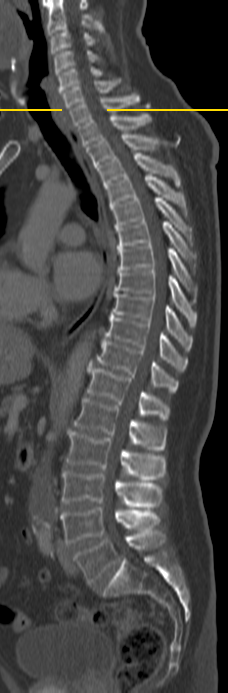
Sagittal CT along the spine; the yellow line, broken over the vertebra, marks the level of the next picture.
Level: C7.
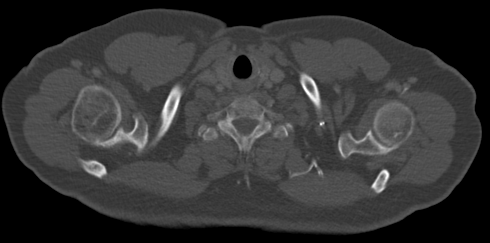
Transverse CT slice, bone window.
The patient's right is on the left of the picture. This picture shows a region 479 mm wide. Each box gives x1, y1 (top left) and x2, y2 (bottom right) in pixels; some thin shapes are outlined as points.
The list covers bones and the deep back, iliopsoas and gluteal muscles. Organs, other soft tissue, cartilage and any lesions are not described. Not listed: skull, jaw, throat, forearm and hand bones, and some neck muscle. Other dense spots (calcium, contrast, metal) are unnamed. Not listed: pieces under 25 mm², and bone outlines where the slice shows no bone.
C7 vertebra: x1=208 y1=99 x2=282 y2=152. Part of T1 at x1=203 y1=127 x2=217 y2=140 and x1=274 y1=125 x2=287 y2=137. Left 1st rib: x1=285 y1=123 x2=291 y2=128. Right 1st rib at x1=198 y1=126 x2=205 y2=133. Left clavicle: x1=300 y1=72 x2=321 y2=114. Right clavicle at outline 177,84 182,91 172,120 164,134 147,146 157,133 165,103. The left humerus is at x1=370 y1=101 x2=413 y2=149. The right humerus is at x1=71 y1=85 x2=121 y2=145. The left scapula is at x1=338 y1=129 x2=392 y2=157 and x1=371 y1=169 x2=389 y2=193. Right scapula: x1=101 y1=116 x2=148 y2=152 and x1=79 y1=159 x2=106 y2=177. Left deep back muscles (part): x1=254 y1=141 x2=282 y2=174. The right deep back muscles (part) are at x1=206 y1=139 x2=236 y2=170.